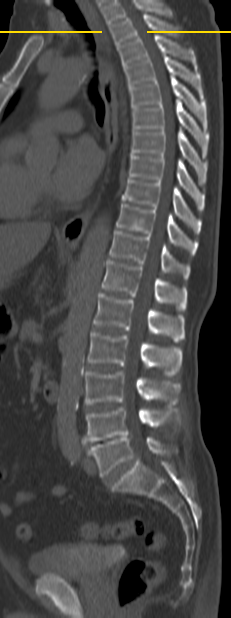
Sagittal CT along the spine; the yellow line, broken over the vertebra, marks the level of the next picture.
The slice is at T2.
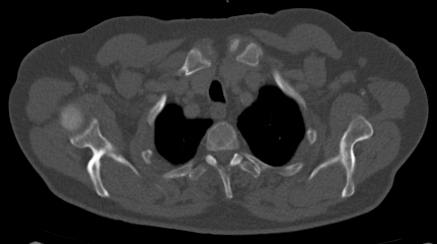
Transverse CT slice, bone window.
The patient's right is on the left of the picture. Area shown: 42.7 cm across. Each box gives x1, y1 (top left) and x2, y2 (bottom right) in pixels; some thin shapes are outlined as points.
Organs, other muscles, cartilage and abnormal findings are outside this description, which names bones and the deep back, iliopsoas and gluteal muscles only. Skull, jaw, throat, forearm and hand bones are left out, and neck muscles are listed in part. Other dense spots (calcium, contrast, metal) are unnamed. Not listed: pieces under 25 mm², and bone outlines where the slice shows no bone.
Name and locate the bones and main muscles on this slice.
Anatomy:
T2 vertebra: x1=206 y1=122 x2=237 y2=150 and x1=206 y1=160 x2=230 y2=196
Part of T3: x1=231 y1=154 x2=259 y2=176 and x1=189 y1=166 x2=205 y2=178 and x1=206 y1=155 x2=216 y2=162
Left 1st rib: x1=274 y1=72 x2=305 y2=107
Left 2nd rib: x1=306 y1=129 x2=316 y2=144
Left 3rd rib: x1=242 y1=153 x2=276 y2=169 and x1=278 y1=163 x2=302 y2=176
Right 1st rib: x1=148 y1=95 x2=165 y2=125
Right 2nd rib: x1=141 y1=151 x2=151 y2=162
Right 3rd rib: x1=165 y1=163 x2=192 y2=178
Sternum: x1=229 y1=38 x2=241 y2=52 and x1=204 y1=47 x2=211 y2=54
Left clavicle: x1=236 y1=41 x2=261 y2=66
Right clavicle: x1=176 y1=47 x2=210 y2=75
Right humerus: x1=59 y1=104 x2=88 y2=135
Left scapula: outline 354,115 360,115 370,123 372,134 353,147 356,161 354,189 350,195 342,197 346,173 340,164 329,165 311,175 337,151 339,139
Right scapula: outline 89,117 96,119 102,135 113,143 126,163 110,158 103,161 100,178 107,196 97,193 86,172 92,151 88,147 75,146 69,138 86,126
Left deep back muscles: x1=232 y1=171 x2=260 y2=194
Right deep back muscles: x1=191 y1=169 x2=220 y2=194